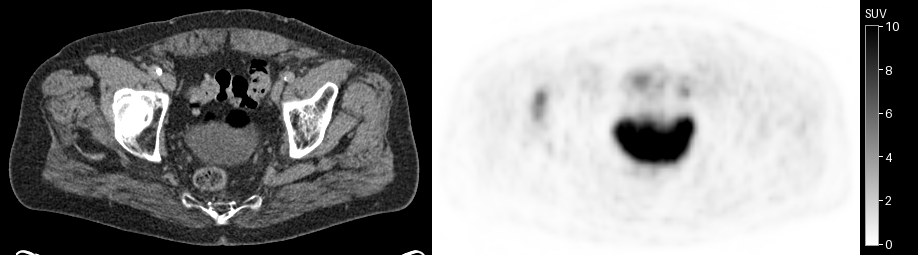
18F-FDG PET/CT, axial view; CT on the left, PET in inverted gray scale on the right.
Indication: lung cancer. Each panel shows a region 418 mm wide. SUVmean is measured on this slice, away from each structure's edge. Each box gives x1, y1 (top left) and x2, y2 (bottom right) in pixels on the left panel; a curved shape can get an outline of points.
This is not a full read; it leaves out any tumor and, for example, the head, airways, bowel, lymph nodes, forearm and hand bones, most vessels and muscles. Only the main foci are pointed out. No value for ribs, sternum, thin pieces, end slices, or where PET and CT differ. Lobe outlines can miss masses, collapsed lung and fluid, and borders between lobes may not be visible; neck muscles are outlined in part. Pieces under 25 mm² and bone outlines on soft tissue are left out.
Pelvis.
The urinary bladder is at x1=185 y1=123 x2=258 y2=146, peak above SUV 10, the top of the scale. Left external iliac or femoral artery: x1=283 y1=71 x2=294 y2=82. The right external iliac or femoral artery is at x1=149 y1=65 x2=160 y2=78. Left external iliac or femoral vein at x1=270 y1=80 x2=283 y2=101. Right external iliac or femoral vein: x1=160 y1=72 x2=176 y2=90. The left gluteus maximus is at outline 381,163 390,169 390,178 376,192 320,205 283,221 246,221 244,218 257,213 286,189 347,172 368,171, SUVmean 0.6. The right gluteus maximus is at x1=49 y1=157 x2=188 y2=222, SUVmean 0.5. The left gluteus medius is at x1=320 y1=91 x2=386 y2=170, SUVmean 0.9. Right gluteus medius, x1=49 y1=105 x2=92 y2=156, SUVmean 0.7. The left gluteus minimus is at outline 351,85 360,91 356,115 339,139 328,150 318,153 340,110 344,91, SUVmean 0.9. Right gluteus minimus, x1=83 y1=100 x2=117 y2=148, SUVmean 1.0. Left iliopsoas x1=286 y1=60 x2=345 y2=98: SUVmean 0.9. Right iliopsoas, x1=97 y1=59 x2=156 y2=88, SUVmean 0.9. Left ilium and acetabulum x1=283 y1=82 x2=337 y2=158: SUVmean 0.8. Right ilium and acetabulum x1=112 y1=88 x2=168 y2=161: SUVmean 0.6. Sacrum, outline 183,194 193,197 201,206 209,202 242,205 252,196 260,197 260,204 254,208 249,205 241,207 220,224 199,205 189,207 184,204, SUVmean 0.4. Right femur at x1=121 y1=105 x2=143 y2=127.
On PET there is increased uptake at x1=180 y1=114 x2=263 y2=167, in or next to the urinary bladder (peak above SUV 10, the top of the scale).
Further areas of uptake in the abdomen or pelvis: x1=103 y1=92 x2=112 y2=116 and x1=203 y1=76 x2=215 y2=86; brightest of these: peak SUV 5.5 in this picture.